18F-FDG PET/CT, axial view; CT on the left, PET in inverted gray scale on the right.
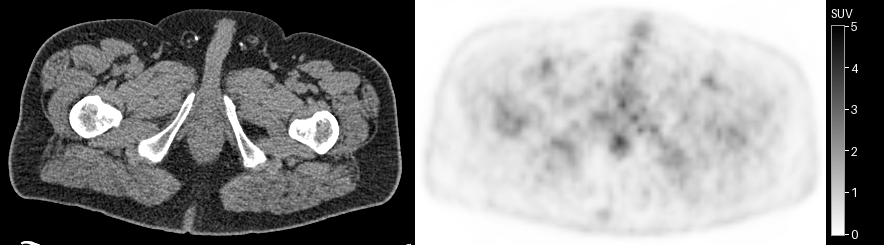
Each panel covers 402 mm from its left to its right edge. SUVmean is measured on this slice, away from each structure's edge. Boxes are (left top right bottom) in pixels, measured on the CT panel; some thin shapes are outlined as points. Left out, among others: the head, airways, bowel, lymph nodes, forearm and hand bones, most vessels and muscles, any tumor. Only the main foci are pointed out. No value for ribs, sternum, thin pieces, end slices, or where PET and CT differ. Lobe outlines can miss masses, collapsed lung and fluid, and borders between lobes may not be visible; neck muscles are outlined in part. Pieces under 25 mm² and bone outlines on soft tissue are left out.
The slice passes through the pelvis.
Outlined structures:
Left gluteus maximus: (224 165 351 211); SUVmean about 0.7
Right gluteus maximus: (50 146 176 202); SUVmean about 0.6
Right iliopsoas: (103 89 114 97)
Left inferior pubic (ischiopubic) ramus and ischium: outline 224,95 231,100 245,136 265,155 262,164 244,165 224,107; SUVmean about 1.6
Right inferior pubic (ischiopubic) ramus and ischium: outline 192,92 191,107 160,161 152,161 140,154 140,143 168,128; SUVmean about 1.6
Left femur: (289 111 338 153); SUVmean about 1.5
Right femur: (69 95 121 137); SUVmean about 1.6